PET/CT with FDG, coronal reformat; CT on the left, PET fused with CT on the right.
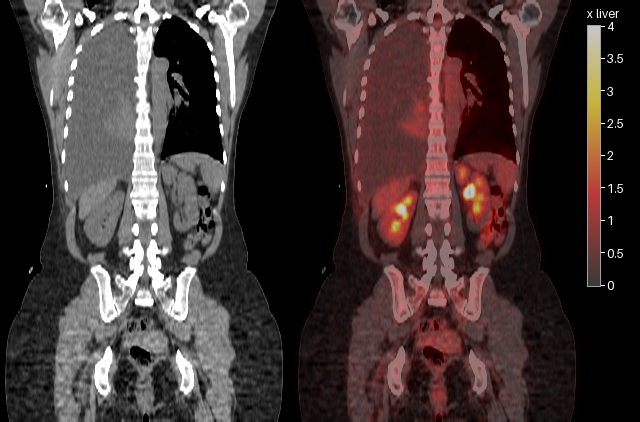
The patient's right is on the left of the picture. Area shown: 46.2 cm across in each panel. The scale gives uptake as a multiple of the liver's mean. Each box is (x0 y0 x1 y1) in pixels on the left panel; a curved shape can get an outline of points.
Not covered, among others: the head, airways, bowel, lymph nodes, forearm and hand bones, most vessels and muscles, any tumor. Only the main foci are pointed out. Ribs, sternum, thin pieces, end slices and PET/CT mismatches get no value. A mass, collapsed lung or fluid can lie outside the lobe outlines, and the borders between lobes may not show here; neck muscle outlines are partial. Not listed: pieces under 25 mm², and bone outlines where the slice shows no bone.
The plane lies in the back part of the trunk.
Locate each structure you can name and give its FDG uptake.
On this slice:
Left kidney: (162 166 199 230); mean uptake 1.3 times the liver's
Right kidney: (84 191 124 246); mean uptake 1.6 times the liver's
Liver: (78 178 116 218); here 1.0 times the whole liver's mean
Left lower lobe: (161 69 222 162); mean uptake 0.3 times the liver's
Left upper lobe: (155 16 215 90); mean uptake 0.2 times the liver's
Spleen: (172 153 221 193); mean uptake 0.8 times the liver's
Aorta: (152 59 168 152); mean uptake 0.8 times the liver's
Pulmonary artery: (175 75 181 80)
Right deep back muscles: (125 0 135 8)
Left gluteus maximus: (194 297 232 421); mean uptake 0.2 times the liver's
Right gluteus maximus: (54 300 88 421); mean uptake 0.3 times the liver's
Left gluteus medius: (189 278 204 318); mean uptake 0.3 times the liver's
Right gluteus medius: (81 275 99 327); mean uptake 0.3 times the liver's
Left psoas: (158 188 171 246); mean uptake 0.3 times the liver's
Right psoas: (118 194 130 243); mean uptake 0.3 times the liver's
Left ilium: (170 269 195 321); mean uptake 0.7 times the liver's
Left ischium: (176 350 193 393); mean uptake 0.5 times the liver's
Right ilium: (91 266 116 321); mean uptake 0.7 times the liver's
Right hip bone: (95 347 111 396); mean uptake 0.6 times the liver's
Sacrum: (114 275 135 315) and (153 278 173 315) and (135 291 152 305); mean uptake 0.7 times the liver's
Left clavicle: (197 6 208 18)
Right clavicle: (84 9 94 21)
Left humerus: (225 0 248 27); mean uptake 0.1 times the liver's
Right humerus: (42 0 66 30); mean uptake 0.2 times the liver's
Left scapula: outline 209,13 224,16 226,21 233,28 236,28 232,38 234,105 231,105 230,99 230,72 225,41 219,25 209,21; mean uptake 0.5 times the liver's
Right scapula: (53 19 69 46) and (76 16 82 24) and (51 91 52 102); mean uptake 0.5 times the liver's
Vertebrae (parts of 18 levels): (139 0 149 5) and (134 6 156 15) and (125 13 139 21) and (149 16 159 21) and (136 28 152 40) and (137 41 151 55) and (137 56 149 68) and (136 69 146 80) and (137 81 144 93) and (137 94 148 108) and (136 109 148 124) and (135 125 151 140) and (134 141 152 155) and (132 159 155 174) and (131 178 157 196) and (132 200 157 218) and (152 222 157 233) and (132 225 138 233) and (123 241 143 265) and (147 241 167 268) and (130 256 142 277) and (148 259 160 277); mean uptake 0.9 times the liver's
Right ribs: (116 13 125 18) and (92 25 101 33) and (130 28 134 30) and (76 47 80 52) and (71 59 76 71) and (68 78 72 87) and (67 91 72 99) and (66 109 70 118) and (64 128 66 137) and (62 150 64 162) and (65 181 66 190)
Left ribs: (162 13 170 18) and (190 25 198 33) and (153 28 157 33) and (208 44 211 49) and (211 56 215 65) and (214 72 218 80) and (216 91 219 99) and (216 106 220 115) and (220 125 223 137) and (223 150 226 162) and (222 181 223 190)
Increased uptake in or close to the left kidney lies at (168 169 171 174), (170 184 189 212) and (183 181 187 183); highest among them: peak over 4 x liver, where the scale ends. Increased uptake in or close to the right kidney lies at (98 219 107 230) and (100 197 118 218); highest among them: peak over 4 x liver, where the scale ends.